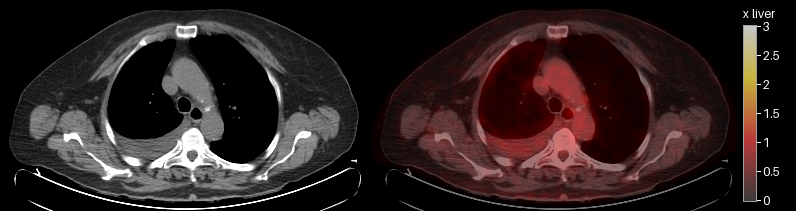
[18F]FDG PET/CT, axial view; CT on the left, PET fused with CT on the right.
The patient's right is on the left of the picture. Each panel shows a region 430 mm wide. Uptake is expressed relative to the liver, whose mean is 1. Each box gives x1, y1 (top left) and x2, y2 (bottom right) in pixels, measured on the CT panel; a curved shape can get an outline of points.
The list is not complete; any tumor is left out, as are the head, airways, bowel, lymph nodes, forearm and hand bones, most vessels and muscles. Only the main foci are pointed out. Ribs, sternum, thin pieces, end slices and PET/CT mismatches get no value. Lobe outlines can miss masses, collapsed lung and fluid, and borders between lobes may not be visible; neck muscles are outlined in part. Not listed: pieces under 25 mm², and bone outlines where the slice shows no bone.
Thoracic level.
Outlined structures:
- Left lower lobe: x1=211 y1=134 x2=268 y2=162; mean uptake 0.2 times the liver's
- Left upper lobe: x1=191 y1=35 x2=277 y2=143; mean uptake 0.2 times the liver's
- Right upper lobe: x1=108 y1=40 x2=181 y2=139; mean uptake 0.3 times the liver's
- Aorta: x1=172 y1=58 x2=212 y2=105 and x1=200 y1=111 x2=223 y2=140; mean uptake 0.8 times the liver's
- Left deep back muscles: x1=196 y1=167 x2=221 y2=181; mean uptake 0.3 times the liver's
- Right deep back muscles: x1=158 y1=166 x2=187 y2=181; mean uptake 0.4 times the liver's
- Left scapula: outline 301,131 308,131 309,135 306,137 300,137 295,142 293,151 283,161 275,164 270,168 267,171 266,174 267,177 265,179 256,178 256,176 264,173 273,164 280,161 291,151 295,137
- Right scapula: outline 86,150 108,165 121,169 129,168 131,173 115,173 104,179 102,177 104,175 103,167 and x1=63 y1=132 x2=85 y2=147
- Sternum: x1=175 y1=26 x2=196 y2=38
- Vertebrae (parts of two levels): x1=182 y1=128 x2=203 y2=146 and x1=164 y1=144 x2=218 y2=168 and x1=187 y1=165 x2=195 y2=170 and x1=191 y1=173 x2=194 y2=180
- Right ribs: x1=117 y1=43 x2=143 y2=73 and x1=106 y1=123 x2=115 y2=144 and outline 178,142 181,146 178,153 166,159 161,166 152,166 154,161 171,151 and x1=126 y1=158 x2=140 y2=164
- Left ribs: x1=268 y1=72 x2=280 y2=102 and x1=265 y1=135 x2=278 y2=157 and outline 205,146 225,161 235,164 247,164 251,168 239,170 223,167 206,155 204,152